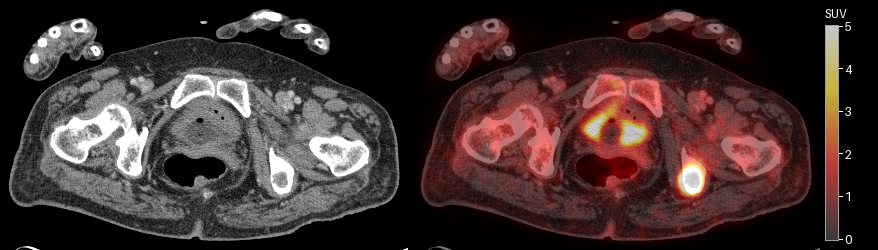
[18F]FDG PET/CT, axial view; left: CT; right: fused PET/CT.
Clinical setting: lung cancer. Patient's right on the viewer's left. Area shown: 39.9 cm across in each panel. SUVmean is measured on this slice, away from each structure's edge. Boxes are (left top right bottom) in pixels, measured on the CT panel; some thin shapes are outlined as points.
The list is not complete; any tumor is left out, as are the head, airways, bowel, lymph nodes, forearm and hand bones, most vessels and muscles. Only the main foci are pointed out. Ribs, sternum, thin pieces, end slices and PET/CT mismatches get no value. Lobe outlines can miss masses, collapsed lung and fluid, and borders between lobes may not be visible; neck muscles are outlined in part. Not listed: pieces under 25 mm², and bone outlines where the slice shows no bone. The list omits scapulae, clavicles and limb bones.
Pelvis.
[{"structure": "right iliac or femoral artery", "location": "(130 76 143 84)"}, {"structure": "left iliac or femoral vein", "location": "(277 91 288 104)"}, {"structure": "right iliac or femoral vein", "location": "(141 79 153 89)"}, {"structure": "left gluteus maximus", "location": "(220 182 356 226)", "uptake": "SUVmean 0.5"}, {"structure": "right gluteus maximus", "location": "(46 160 179 218)", "uptake": "SUVmean 0.5"}, {"structure": "left iliopsoas", "location": "(303 99 333 130)", "uptake": "SUVmean 0.9"}, {"structure": "right iliopsoas", "location": "(90 79 126 103)", "uptake": "SUVmean 0.8"}, {"structure": "left hip bone", "location": "(217 79 251 116) and (269 147 293 193)", "uptake": "SUVmean 1.7 outside the focus"}, {"structure": "right hip bone", "location": "(117 127 148 175) and (171 74 213 107)", "uptake": "SUVmean 1.7"}]
There is a focus of increased uptake in the left hip bone (peak above SUV 5, the top of the scale), at (267 165 289 193).
There is also increased uptake at (209 124 232 143) and (174 116 192 136) (brightest of these: peak above SUV 5, the top of the scale).